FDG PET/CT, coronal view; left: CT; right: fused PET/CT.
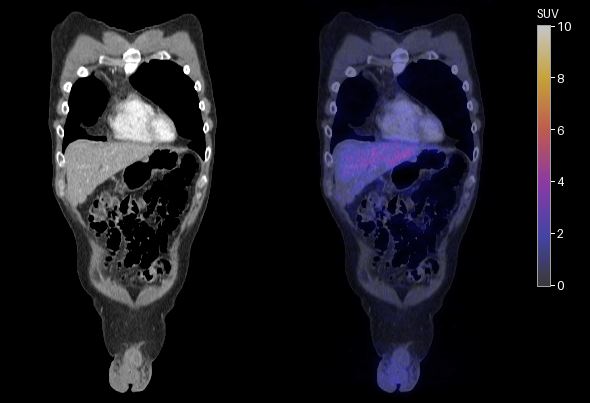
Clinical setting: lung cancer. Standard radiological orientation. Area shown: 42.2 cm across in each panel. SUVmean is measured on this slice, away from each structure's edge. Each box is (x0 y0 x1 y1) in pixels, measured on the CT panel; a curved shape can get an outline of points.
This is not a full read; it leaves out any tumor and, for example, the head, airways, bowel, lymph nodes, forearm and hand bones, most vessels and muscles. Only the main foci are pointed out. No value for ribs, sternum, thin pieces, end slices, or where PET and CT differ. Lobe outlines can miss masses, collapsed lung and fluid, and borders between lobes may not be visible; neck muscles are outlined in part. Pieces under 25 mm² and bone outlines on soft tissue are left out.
The plane lies in the front part of the trunk.
The liver is at (65 141 154 203), SUVmean 2.1. The left lower lobe is at (189 135 203 158). Right lower lobe: outline 66,122 77,124 87,137 95,137 96,139 100,137 105,140 75,138 63,147. Right middle lobe, (67 86 107 125), SUVmean 0.3, well below the liver. Left upper lobe, (131 60 202 140), SUVmean 0.3, well below the liver. Right upper lobe: (75 79 105 91). Stomach (118 148 179 190): SUVmean 0.6, well below the liver. Myocardium, (147 112 177 143), SUVmean 1.1, below the liver. Left ventricle, (155 118 173 140), SUVmean 1.1, below the liver. Right ventricle (110 96 154 143): SUVmean 1.3, below the liver. Sternum at (123 47 139 72). Right ribs at (78 67 89 76) and (64 82 70 91) and (62 103 68 113) and (57 126 63 138) and (57 154 63 166). The left ribs are at (161 52 168 59) and (183 66 187 74) and (194 82 199 91) and (199 101 203 110) and (202 124 207 132) and (204 148 209 162) and (203 176 205 181).